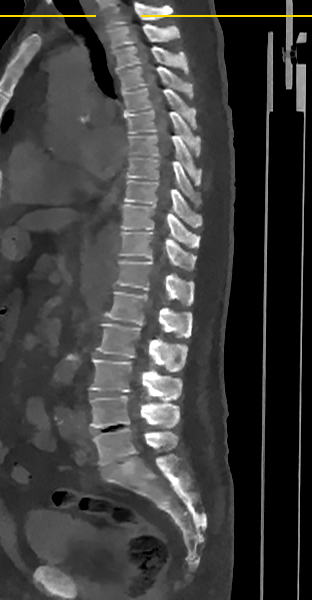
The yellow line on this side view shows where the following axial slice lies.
The slice is at T1.
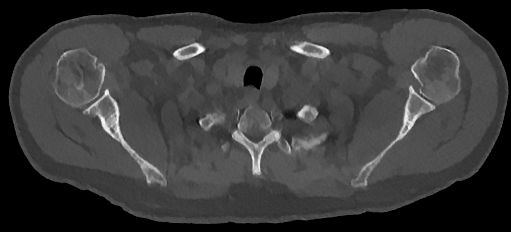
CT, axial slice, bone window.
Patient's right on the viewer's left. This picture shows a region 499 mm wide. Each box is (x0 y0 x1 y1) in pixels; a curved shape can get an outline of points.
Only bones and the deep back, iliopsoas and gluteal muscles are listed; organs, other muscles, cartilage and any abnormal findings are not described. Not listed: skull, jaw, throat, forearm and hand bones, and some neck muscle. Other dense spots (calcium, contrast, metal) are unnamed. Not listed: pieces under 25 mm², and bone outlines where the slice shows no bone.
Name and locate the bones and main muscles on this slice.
[{"structure": "T1", "location": "outline 248,107 264,110 270,126 248,126 241,130 245,137 258,143 272,133 271,130 279,133 278,140 268,143 262,150 259,157 261,174 258,176 251,173 253,160 247,147 231,136"}, {"structure": "part of T2", "location": "(277 138 290 153) and (222 143 227 149)"}, {"structure": "left rib 1", "location": "(297 104 317 122) and (272 111 281 118)"}, {"structure": "left rib 2", "location": "(291 135 326 149)"}, {"structure": "right rib 1", "location": "(199 114 218 129) and (229 110 238 119)"}, {"structure": "left clavicle", "location": "(272 39 326 58)"}, {"structure": "right clavicle", "location": "(177 40 213 58)"}, {"structure": "left humerus", "location": "(412 45 459 104)"}, {"structure": "right humerus", "location": "(54 48 105 107)"}, {"structure": "left scapula", "location": "outline 410,85 417,86 421,94 437,105 418,118 406,136 383,155 366,178 365,187 355,187 354,181 360,176 361,169 385,151 400,134"}, {"structure": "right scapula", "location": "outline 103,88 110,91 116,105 116,127 125,144 159,172 164,185 149,184 140,166 102,127 99,119 83,113 83,106 93,102"}, {"structure": "left paraspinal muscles", "location": "(263 147 295 177)"}, {"structure": "right paraspinal muscles", "location": "(216 146 249 176)"}]